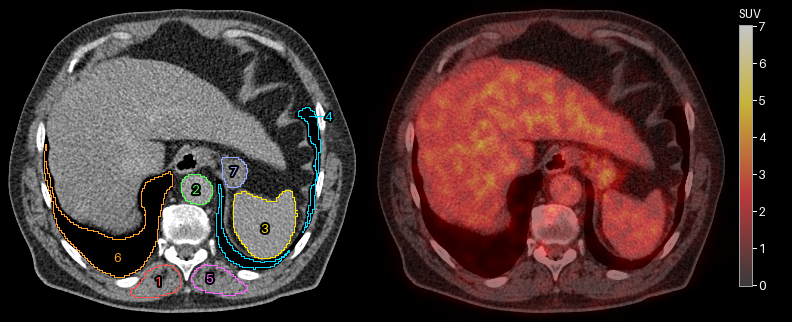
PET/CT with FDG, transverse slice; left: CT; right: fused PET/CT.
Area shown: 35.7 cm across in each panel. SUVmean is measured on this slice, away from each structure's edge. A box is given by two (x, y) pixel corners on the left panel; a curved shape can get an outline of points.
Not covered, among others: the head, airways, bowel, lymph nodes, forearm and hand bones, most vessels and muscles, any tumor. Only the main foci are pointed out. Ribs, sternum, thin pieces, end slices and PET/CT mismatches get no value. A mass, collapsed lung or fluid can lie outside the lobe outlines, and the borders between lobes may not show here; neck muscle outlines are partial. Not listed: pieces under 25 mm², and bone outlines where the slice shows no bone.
Level of the lung bases and upper abdomen.
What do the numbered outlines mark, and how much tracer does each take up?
1: right paraspinal muscles, mean SUV 0.7
2: aorta, mean SUV 2.4
3: spleen, mean SUV 2.3
4: lower lobe of the left lung
5: left paraspinal muscles, mean SUV 0.7
6: lower lobe of the right lung, mean SUV 0.8
7: stomach with its contents, mean SUV 3.1
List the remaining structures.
Liver: (47, 56)-(280, 233); mean SUV 2.6
IVC: (131, 154)-(157, 175); mean SUV 2.8
Vertebrae (parts of two levels): (164, 204)-(207, 235) and (167, 245)-(177, 255) and (194, 248)-(206, 255) and outline (165, 254) (175, 256) (185, 262) (192, 261) (196, 256) (203, 256) (204, 254) (206, 257) (200, 263) (193, 265) (185, 280) (181, 268) (168, 260); mean SUV 2.1
Right ribs: (37, 122)-(44, 149) and (42, 182)-(49, 206) and (61, 239)-(84, 266) and (159, 239)-(165, 254) and (116, 278)-(137, 286)
Left ribs: (316, 102)-(324, 129) and (316, 170)-(323, 195) and (295, 231)-(309, 255) and (209, 240)-(213, 250) and (239, 271)-(258, 278)